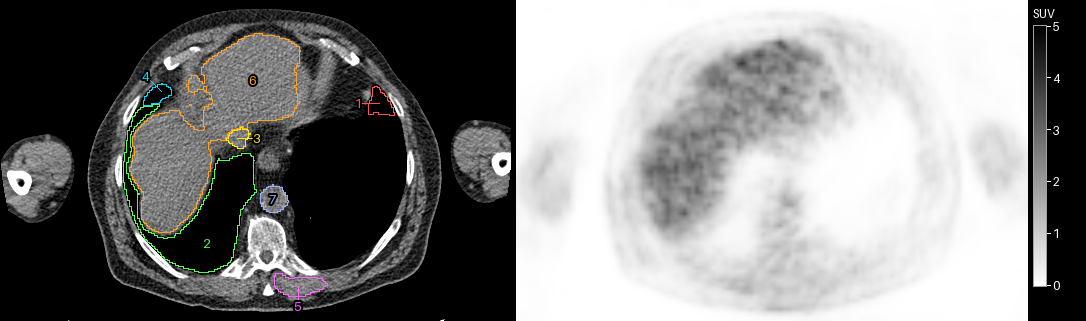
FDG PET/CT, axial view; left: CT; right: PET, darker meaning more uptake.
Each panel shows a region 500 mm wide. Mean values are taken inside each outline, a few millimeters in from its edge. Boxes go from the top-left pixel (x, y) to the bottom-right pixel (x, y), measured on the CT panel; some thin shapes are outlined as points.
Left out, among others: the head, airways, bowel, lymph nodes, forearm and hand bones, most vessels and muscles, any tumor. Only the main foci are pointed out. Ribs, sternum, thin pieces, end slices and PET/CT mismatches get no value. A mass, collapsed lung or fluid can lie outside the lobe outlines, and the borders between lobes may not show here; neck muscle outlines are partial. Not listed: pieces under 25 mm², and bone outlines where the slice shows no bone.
Lower chest and upper abdomen.
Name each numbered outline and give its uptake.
1: left upper lobe
2: right lower lobe, SUVmean 0.3
3: inferior vena cava, SUVmean 1.7
4: right middle lobe
5: left deep back muscles, SUVmean 0.9
6: liver, SUVmean 2.3
7: aorta, SUVmean 1.2
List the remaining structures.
Left lower lobe: (283, 113) to (405, 268); SUVmean 0.1
Stomach: (295, 61) to (311, 102)
Right deep back muscles: (209, 273) to (262, 296); SUVmean 1.1
Left humerus: (492, 152) to (510, 175); SUVmean 0.7
Right humerus: (7, 170) to (31, 195); SUVmean 0.8
Vertebrae (parts of two levels): (249, 218) to (294, 274) and outline (249, 230) (265, 238) (270, 243) (267, 246) (273, 249) (260, 250) (258, 265) (285, 265) (257, 267) (282, 269) (254, 269) (250, 276) (238, 277) (241, 267) (251, 256) (248, 249) and (263, 284) to (273, 294); SUVmean 1.0
Right ribs: (123, 98) to (137, 125) and (115, 156) to (122, 186) and outline (137, 235) (140, 235) (172, 269) (187, 277) (175, 276) (152, 259) (141, 245) and (221, 261) to (240, 276)
Left ribs: (389, 95) to (404, 117) and (406, 152) to (413, 185) and outline (397, 220) (399, 220) (399, 226) (393, 236) (365, 265) (358, 268) (368, 259) (378, 241) and (287, 251) to (316, 274)